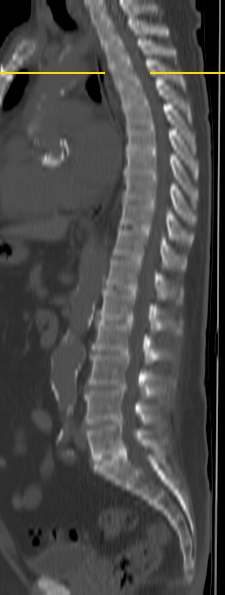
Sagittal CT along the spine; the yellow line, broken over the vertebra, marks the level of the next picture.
The slice is at T4.
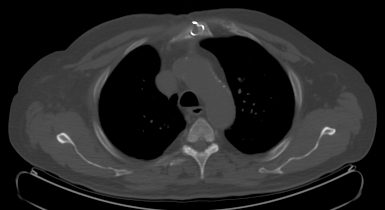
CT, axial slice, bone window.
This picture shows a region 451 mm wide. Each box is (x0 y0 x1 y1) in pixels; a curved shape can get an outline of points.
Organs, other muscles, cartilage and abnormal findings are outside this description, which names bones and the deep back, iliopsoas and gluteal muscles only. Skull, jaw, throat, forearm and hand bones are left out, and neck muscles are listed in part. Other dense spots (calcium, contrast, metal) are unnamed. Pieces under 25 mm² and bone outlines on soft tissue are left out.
The T4 vertebra is at (188 119 213 142) and outline 213,145 217,146 218,149 205,160 201,177 201,170 197,161 184,150 203,152. Part of T5 at (170 159 182 164) and (185 147 193 150). Left 2nd rib at (233 26 258 41). Left 3rd rib: (288 68 301 107). Left 4th rib: (262 138 289 160). The right 2nd rib is at (124 39 146 54). The right 3rd rib is at (93 70 108 97). Right 4th rib: (94 125 118 157). Right 5th rib at (158 156 170 164). Sternum at (173 22 211 40). The left scapula is at outline 326,126 333,128 334,133 324,134 316,147 307,155 289,161 283,166 281,172 260,171 262,167 270,170 275,169 290,158 306,154 315,146 321,130. Right scapula at outline 62,132 70,137 77,150 89,161 103,167 110,166 114,169 130,171 117,175 113,170 100,169 88,164 78,155 72,144 58,141 56,136. Left deep back muscles at (206 156 233 177). Right deep back muscles at (168 158 197 178).